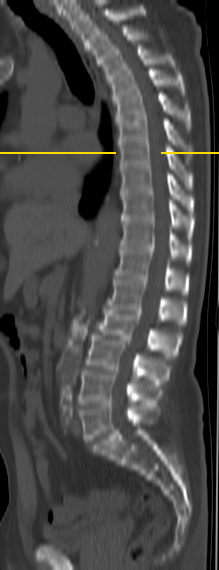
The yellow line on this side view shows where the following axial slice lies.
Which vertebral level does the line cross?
Level: T8.
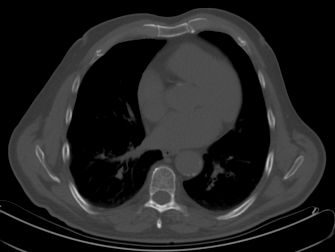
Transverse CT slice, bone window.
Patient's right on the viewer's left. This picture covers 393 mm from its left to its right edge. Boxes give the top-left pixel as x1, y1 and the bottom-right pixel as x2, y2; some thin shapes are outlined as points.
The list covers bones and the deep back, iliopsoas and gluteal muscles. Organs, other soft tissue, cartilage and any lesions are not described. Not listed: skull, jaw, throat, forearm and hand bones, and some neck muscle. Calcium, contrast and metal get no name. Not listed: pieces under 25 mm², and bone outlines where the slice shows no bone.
Structures:
Part of T7: x1=157 y1=219 x2=160 y2=227
T8 vertebra: x1=144 y1=166 x2=186 y2=215
Left 5th rib: x1=258 y1=71 x2=264 y2=88
Left 6th rib: x1=268 y1=110 x2=274 y2=129
Left 7th rib: x1=265 y1=152 x2=273 y2=176
Left 8th rib: outline 253,196 253,201 241,213 226,219 216,218 237,209
Right 5th rib: x1=72 y1=77 x2=78 y2=93
Right 6th rib: x1=66 y1=108 x2=70 y2=124
Right 7th rib: x1=62 y1=144 x2=68 y2=162
Right 8th rib: x1=69 y1=183 x2=96 y2=214
Sternum: x1=157 y1=22 x2=189 y2=37
Left scapula: x1=284 y1=156 x2=303 y2=178
Right scapula: x1=35 y1=146 x2=59 y2=181
Left deep back muscles: x1=164 y1=212 x2=204 y2=228
Right deep back muscles: x1=118 y1=209 x2=155 y2=227